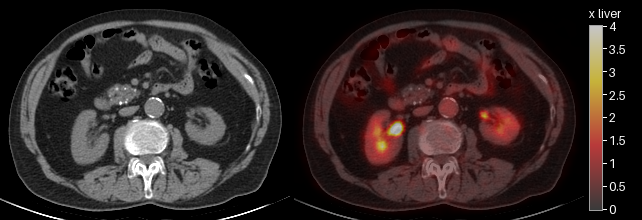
FDG PET/CT, axial view; left: CT; right: fused PET/CT.
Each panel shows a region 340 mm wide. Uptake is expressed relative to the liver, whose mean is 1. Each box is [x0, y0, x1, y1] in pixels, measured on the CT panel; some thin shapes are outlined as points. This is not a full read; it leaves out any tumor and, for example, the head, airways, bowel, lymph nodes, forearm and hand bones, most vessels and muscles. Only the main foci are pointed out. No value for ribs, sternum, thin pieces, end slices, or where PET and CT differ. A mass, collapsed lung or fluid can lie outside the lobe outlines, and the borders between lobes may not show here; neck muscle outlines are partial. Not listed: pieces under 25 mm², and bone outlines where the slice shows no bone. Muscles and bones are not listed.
Abdominal level.
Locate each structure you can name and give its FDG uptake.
Left kidney [185, 108, 225, 144]: mean uptake 1.2 times the liver's. Right kidney [71, 110, 109, 163]: mean uptake 1.4 times the liver's. The pancreas is at [107, 85, 137, 103], mean uptake 0.4 times the liver's. Aorta [144, 97, 164, 117]: mean uptake 0.9 times the liver's. Inferior vena cava at [119, 106, 136, 114].
On PET there is increased uptake at [188, 113, 192, 117], in or next to the left kidney (peak uptake 2.8 times the liver's mean). Increased uptake in or close to the right kidney lies at [81, 128, 85, 134], [83, 139, 92, 151] and [93, 121, 109, 135]; brightest of these: peak above 4 times the liver's mean, the top of the scale.